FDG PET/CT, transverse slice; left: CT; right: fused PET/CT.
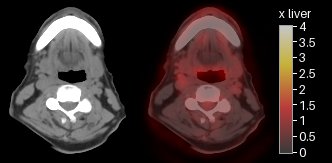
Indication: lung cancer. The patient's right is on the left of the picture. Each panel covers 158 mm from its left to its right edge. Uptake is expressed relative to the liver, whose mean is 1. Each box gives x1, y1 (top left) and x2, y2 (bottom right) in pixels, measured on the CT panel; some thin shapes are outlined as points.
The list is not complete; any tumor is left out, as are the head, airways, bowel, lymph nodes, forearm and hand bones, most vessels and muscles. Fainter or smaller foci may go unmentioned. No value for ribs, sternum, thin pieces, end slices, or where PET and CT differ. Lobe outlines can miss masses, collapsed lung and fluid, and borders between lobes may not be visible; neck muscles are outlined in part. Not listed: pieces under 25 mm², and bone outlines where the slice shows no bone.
Level of the middle cervical spine.
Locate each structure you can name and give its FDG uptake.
Cervical vertebrae (parts of two levels): x1=58 y1=85 x2=78 y2=100 and x1=73 y1=91 x2=79 y2=101 and x1=47 y1=92 x2=63 y2=104 and x1=79 y1=100 x2=89 y2=108 and x1=48 y1=104 x2=88 y2=117.